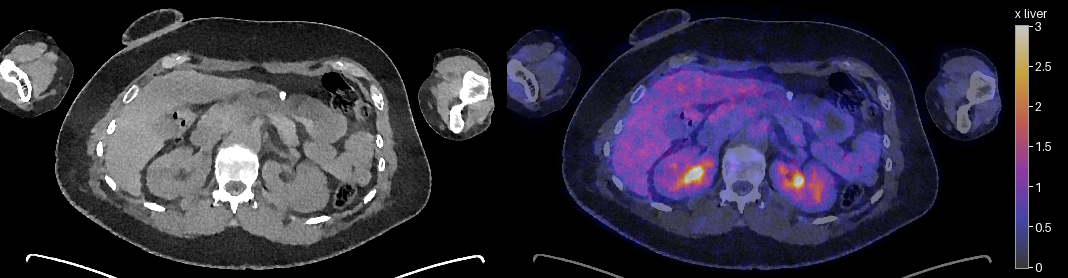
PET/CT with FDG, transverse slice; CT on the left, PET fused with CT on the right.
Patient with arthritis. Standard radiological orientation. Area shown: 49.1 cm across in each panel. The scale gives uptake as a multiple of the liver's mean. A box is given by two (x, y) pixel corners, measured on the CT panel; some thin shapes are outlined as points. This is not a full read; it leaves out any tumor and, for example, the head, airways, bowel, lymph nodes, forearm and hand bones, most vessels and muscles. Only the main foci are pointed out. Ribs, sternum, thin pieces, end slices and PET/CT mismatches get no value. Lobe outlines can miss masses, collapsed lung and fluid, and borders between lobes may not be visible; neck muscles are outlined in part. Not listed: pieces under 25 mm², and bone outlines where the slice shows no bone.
The slice passes through the abdomen.
Structures:
- Gallbladder: (152, 118)-(174, 137); mean uptake 0.7 times the liver's
- Left kidney: (262, 161)-(329, 212); mean uptake 1.2 times the liver's
- Right kidney: (146, 148)-(209, 198); mean uptake 1.2 times the liver's
- Liver: outline (184, 69) (221, 78) (249, 79) (255, 84) (246, 91) (206, 100) (183, 101) (164, 111) (163, 117) (151, 127) (165, 138) (162, 146) (140, 170) (140, 192) (133, 195) (116, 183) (107, 170) (107, 144) (126, 108) (155, 76); here 1.0 times the whole liver's mean
- Pancreas: outline (238, 99) (278, 105) (294, 124) (297, 143) (292, 146) (285, 144) (276, 124) (278, 116) (264, 111) (235, 120) (226, 117) (214, 123) (202, 121) (210, 108) (231, 104); mean uptake 0.8 times the liver's
- Stomach: (282, 95)-(341, 140) and (245, 84)-(275, 100); mean uptake 0.5 times the liver's
- Aorta: (236, 124)-(260, 146); mean uptake 0.8 times the liver's
- Inferior vena cava: (210, 121)-(231, 140); mean uptake 0.6 times the liver's
- Left deep back muscles: (238, 203)-(305, 241); mean uptake 0.2 times the liver's
- Right deep back muscles: (160, 203)-(230, 232); mean uptake 0.2 times the liver's
- Left humerus: (450, 70)-(487, 132); mean uptake 0.1 times the liver's
- Right humerus: (0, 58)-(31, 101); mean uptake 0.1 times the liver's
- Vertebra: (215, 153)-(258, 184) and outline (221, 190) (232, 198) (245, 190) (248, 190) (251, 195) (246, 201) (238, 201) (233, 213) (230, 202) (221, 200) (216, 195); mean uptake 0.3 times the liver's
- Right ribs: (123, 86)-(136, 102) and (107, 120)-(114, 133) and (97, 142)-(102, 156) and (106, 177)-(116, 190) and (144, 202)-(164, 211)
- Left ribs: (372, 94)-(382, 108) and (377, 136)-(382, 147) and (378, 159)-(384, 170) and (365, 190)-(374, 202) and (304, 216)-(328, 224)
On PET there is increased uptake at (283, 173)-(296, 188), in or next to the left kidney (peak above 3 times the liver's mean, the top of the scale). Increased uptake in or close to the right kidney lies at (174, 165)-(196, 183); peak above 3 times the liver's mean, the top of the scale.